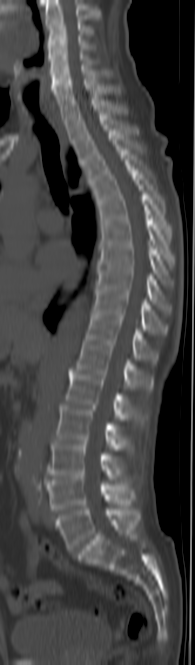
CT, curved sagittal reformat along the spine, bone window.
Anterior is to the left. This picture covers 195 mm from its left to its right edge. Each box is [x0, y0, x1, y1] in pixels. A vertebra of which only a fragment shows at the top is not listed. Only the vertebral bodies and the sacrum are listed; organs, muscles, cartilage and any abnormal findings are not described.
Vertebral levels from the top down:
C2: [45, 0, 62, 29] (only partly shown)
C3: [49, 25, 66, 39]
C4: [48, 40, 66, 54]
C5: [51, 55, 67, 69]
C6: [53, 70, 71, 84]
C7: [54, 85, 73, 99]
T1: [60, 103, 79, 119]
T2: [66, 120, 85, 139]
T3: [75, 140, 95, 160]
T4: [85, 160, 107, 179]
T5: [92, 178, 118, 201]
T6: [100, 200, 127, 219]
T7: [101, 223, 132, 244]
T8: [101, 250, 133, 269]
T9: [97, 270, 133, 290]
T10: [94, 295, 127, 314]
T11: [87, 319, 120, 344]
T12: [78, 345, 111, 374]
L1: [68, 375, 102, 404]
L2: [58, 408, 92, 439]
L3: [48, 445, 85, 474]
L4: [47, 475, 85, 509]
L5: [58, 510, 94, 545]
Sacrum and coccyx: [78, 535, 167, 639]